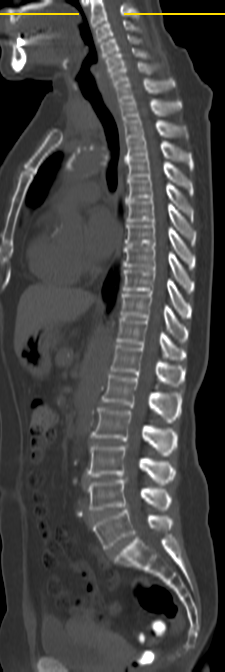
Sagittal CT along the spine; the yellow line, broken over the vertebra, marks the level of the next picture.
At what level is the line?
Level: C2.
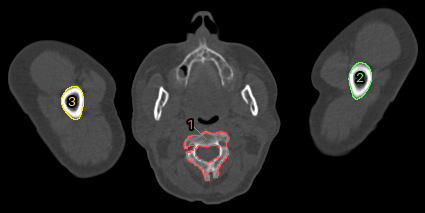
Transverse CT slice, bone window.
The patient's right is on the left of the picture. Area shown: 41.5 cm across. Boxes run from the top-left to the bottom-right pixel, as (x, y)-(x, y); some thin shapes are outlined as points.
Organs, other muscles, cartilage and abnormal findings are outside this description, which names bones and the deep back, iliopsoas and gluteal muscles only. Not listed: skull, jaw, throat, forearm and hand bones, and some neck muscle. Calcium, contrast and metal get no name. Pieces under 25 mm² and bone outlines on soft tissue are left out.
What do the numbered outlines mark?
1: C2 vertebra
2: left humerus
3: right humerus